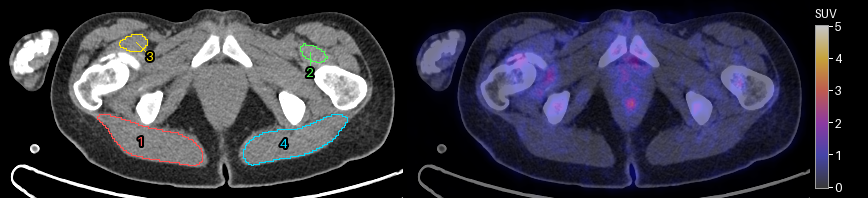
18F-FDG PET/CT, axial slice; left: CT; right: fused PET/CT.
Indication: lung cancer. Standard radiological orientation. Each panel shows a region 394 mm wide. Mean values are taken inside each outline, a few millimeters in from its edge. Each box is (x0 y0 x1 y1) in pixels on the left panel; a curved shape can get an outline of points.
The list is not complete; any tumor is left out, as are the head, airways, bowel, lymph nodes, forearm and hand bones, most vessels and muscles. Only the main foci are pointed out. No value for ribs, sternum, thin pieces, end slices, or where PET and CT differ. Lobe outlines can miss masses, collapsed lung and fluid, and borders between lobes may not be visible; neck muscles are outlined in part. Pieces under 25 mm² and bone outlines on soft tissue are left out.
Pelvic level.
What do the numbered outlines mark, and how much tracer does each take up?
1: right gluteus maximus, SUVmean 0.4
2: left iliopsoas, SUVmean 0.3
3: right iliopsoas, SUVmean 0.7
4: left gluteus maximus, SUVmean 0.4
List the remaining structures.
Left ischium: (280 91 305 124); SUVmean 0.9
Left pubic bone: (223 33 252 67); SUVmean 1.2
Right ischium: (137 91 162 123); SUVmean 1.1
Right pubic bone: (191 35 219 67); SUVmean 1.2
Left femur: (314 65 366 109); SUVmean 0.5
Right femur: (73 53 138 109); SUVmean 0.7